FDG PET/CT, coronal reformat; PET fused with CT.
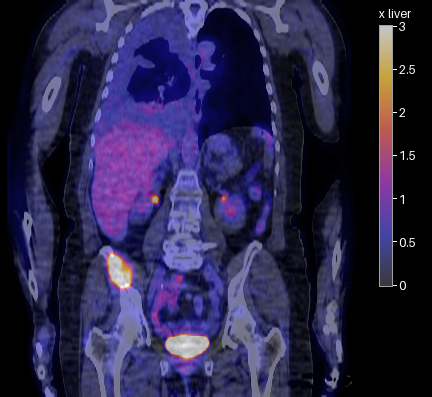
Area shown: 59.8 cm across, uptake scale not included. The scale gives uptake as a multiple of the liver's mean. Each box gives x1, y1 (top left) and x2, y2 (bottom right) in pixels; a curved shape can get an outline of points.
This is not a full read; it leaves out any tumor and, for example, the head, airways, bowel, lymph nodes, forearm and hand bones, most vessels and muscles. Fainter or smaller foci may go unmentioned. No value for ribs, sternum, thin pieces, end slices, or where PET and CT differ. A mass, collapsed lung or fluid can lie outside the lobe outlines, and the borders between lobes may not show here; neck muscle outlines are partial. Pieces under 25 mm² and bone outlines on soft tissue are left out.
The plane lies in the middle of the trunk.
The left adrenal gland is at x1=204 y1=156 x2=210 y2=168. Right adrenal gland: x1=160 y1=159 x2=166 y2=165. Urinary bladder, x1=164 y1=344 x2=207 y2=349, peak above 3 times the liver's mean, the top of the scale. Left kidney at x1=214 y1=194 x2=246 y2=233. Right kidney at x1=130 y1=175 x2=156 y2=224 and x1=158 y1=172 x2=164 y2=177. Liver, x1=91 y1=128 x2=167 y2=240, here 1.1 times the whole liver's mean. Left lower lobe x1=198 y1=88 x2=271 y2=146: mean uptake 0.2 times the liver's. Right lower lobe: x1=176 y1=72 x2=188 y2=93 and x1=157 y1=75 x2=160 y2=77. The left upper lobe is at x1=198 y1=9 x2=265 y2=96, mean uptake 0.2 times the liver's. Right upper lobe at x1=157 y1=56 x2=170 y2=74. Pancreas x1=225 y1=156 x2=242 y2=174: mean uptake 0.3 times the liver's. The stomach is at x1=207 y1=134 x2=229 y2=152, mean uptake 0.7 times the liver's. The aorta is at x1=182 y1=125 x2=197 y2=165 and x1=198 y1=41 x2=214 y2=58, mean uptake 0.7 times the liver's. Left iliac vein: x1=204 y1=266 x2=222 y2=293. Right iliac vein: x1=148 y1=269 x2=161 y2=302. Pulmonary artery at x1=204 y1=63 x2=215 y2=71. The left gluteus medius is at x1=249 y1=253 x2=287 y2=324, mean uptake 0.2 times the liver's. Right gluteus medius x1=81 y1=256 x2=107 y2=337: mean uptake 0.3 times the liver's. The left gluteus minimus is at outline 245,284 249,284 254,308 257,309 258,315 263,319 264,327 261,327 251,315 249,306 244,299. Right gluteus minimus x1=100 y1=281 x2=120 y2=330: mean uptake 0.3 times the liver's. Left psoas x1=201 y1=197 x2=223 y2=252: mean uptake 0.2 times the liver's. Left iliacus: x1=228 y1=256 x2=241 y2=277. Right psoas, x1=143 y1=194 x2=167 y2=262, mean uptake 0.3 times the liver's. The right iliopsoas is at x1=113 y1=253 x2=145 y2=293, mean uptake 0.2 times the liver's away from the focus. Left ilium and acetabulum outline 253,241 257,241 261,246 258,252 255,253 244,278 242,293 247,312 253,319 254,324 242,324 241,327 235,327 231,331 230,337 236,346 222,346 222,338 229,312 229,284 232,278 235,278 243,268 244,256: mean uptake 0.3 times the liver's. The left inferior pubic (ischiopubic) ramus and ischium are at x1=204 y1=359 x2=212 y2=374. The right ilium and acetabulum are at x1=118 y1=284 x2=150 y2=346, mean uptake 0.5 times the liver's. Right ilium: x1=100 y1=247 x2=112 y2=258. Right inferior pubic (ischiopubic) ramus at x1=160 y1=359 x2=167 y2=374. The sacrum is at x1=165 y1=256 x2=201 y2=268, mean uptake 0.5 times the liver's. Left femur x1=230 y1=319 x2=284 y2=396: mean uptake 0.2 times the liver's. The right femur is at x1=86 y1=319 x2=142 y2=396, mean uptake 0.3 times the liver's. Left humerus x1=313 y1=63 x2=328 y2=96: mean uptake 0.3 times the liver's. Right humerus x1=42 y1=78 x2=60 y2=112: mean uptake 0.2 times the liver's. Left scapula outline 276,0 284,0 279,9 279,18 283,25 287,25 287,30 280,30 279,33 275,27 274,19 271,18 268,12 262,12 261,8 253,8 253,6 267,6 268,9 271,9 and x1=243 y1=3 x2=249 y2=5: mean uptake 0.2 times the liver's. Right scapula, outline 104,0 112,0 116,6 124,6 125,3 138,3 139,0 145,0 145,2 131,5 130,8 120,8 119,12 115,12 108,22 107,30 97,30 97,22 104,22 107,15, mean uptake 0.3 times the liver's. Vertebrae (parts of 7 levels), x1=185 y1=0 x2=205 y2=5 and x1=173 y1=0 x2=207 y2=24 and x1=187 y1=25 x2=200 y2=33 and x1=172 y1=172 x2=200 y2=193 and x1=170 y1=197 x2=200 y2=218 and x1=168 y1=219 x2=199 y2=237 and x1=163 y1=238 x2=213 y2=258, mean uptake 0.5 times the liver's. Right ribs at outline 163,0 169,0 170,5 174,6 174,8 154,8 153,12 149,12 148,15 143,15 142,18 145,9 148,9 149,6 153,6 154,3 162,3 and x1=126 y1=25 x2=131 y2=33 and x1=118 y1=38 x2=123 y2=46 and x1=112 y1=53 x2=117 y2=62 and x1=106 y1=72 x2=112 y2=80 and x1=102 y1=88 x2=107 y2=99 and x1=95 y1=109 x2=99 y2=121 and x1=91 y1=134 x2=93 y2=146 and x1=89 y1=159 x2=92 y2=168. The left ribs are at x1=211 y1=0 x2=224 y2=8 and x1=237 y1=9 x2=249 y2=24 and x1=254 y1=31 x2=259 y2=40 and x1=261 y1=47 x2=265 y2=55 and x1=263 y1=66 x2=268 y2=74 and x1=266 y1=84 x2=271 y2=93 and x1=271 y1=103 x2=275 y2=112 and x1=272 y1=122 x2=276 y2=133 and x1=276 y1=141 x2=279 y2=149 and x1=275 y1=163 x2=278 y2=174.
Increased uptake in or close to the urinary bladder lies at x1=165 y1=334 x2=208 y2=358; peak above 3 times the liver's mean, the top of the scale. Increased uptake in or close to the left kidney lies at x1=222 y1=197 x2=224 y2=199; peak uptake 2.6 times the liver's mean. On PET there is increased uptake at x1=152 y1=197 x2=158 y2=202, in or next to the right kidney (peak above 3 times the liver's mean, the top of the scale).
Focal uptake at the edge of the right iliopsoas, at x1=107 y1=253 x2=131 y2=287: peak above 3 times the liver's mean, the top of the scale.